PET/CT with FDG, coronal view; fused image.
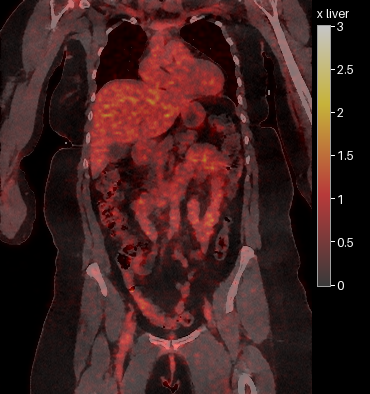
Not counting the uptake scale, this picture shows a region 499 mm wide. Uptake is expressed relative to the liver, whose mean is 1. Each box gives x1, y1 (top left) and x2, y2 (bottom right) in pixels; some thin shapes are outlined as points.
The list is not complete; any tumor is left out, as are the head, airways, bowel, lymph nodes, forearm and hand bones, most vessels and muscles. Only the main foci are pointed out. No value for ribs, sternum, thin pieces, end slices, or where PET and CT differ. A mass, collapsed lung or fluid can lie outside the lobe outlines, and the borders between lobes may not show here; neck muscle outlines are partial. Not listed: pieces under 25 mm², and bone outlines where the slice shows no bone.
The plane lies in the front part of the trunk.
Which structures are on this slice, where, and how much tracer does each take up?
| Structure | Location | Uptake |
|---|---|---|
| bladder | x1=168 y1=331 x2=176 y2=338 | - |
| gallbladder | x1=108 y1=141 x2=127 y2=160 | about 0.3 x liver |
| liver | x1=91 y1=78 x2=188 y2=177 | mean uptake on this slice 1.0 times the whole liver's mean |
| middle lobe of the right lung | x1=95 y1=58 x2=137 y2=88 | about 0.2 x liver |
| upper lobe of the left lung | outline 201,19 217,26 223,39 228,44 229,54 234,63 233,72 236,83 234,94 237,102 227,92 229,74 222,65 210,57 209,54 189,42 180,33 183,26 190,25 | about 0.2 x liver |
| upper lobe of the right lung | x1=100 y1=21 x2=145 y2=60 | about 0.2 x liver |
| pancreas | x1=145 y1=136 x2=172 y2=188 and x1=175 y1=129 x2=196 y2=143 | about 0.6 x liver |
| stomach with its contents | x1=180 y1=101 x2=205 y2=125 | about 0.6 x liver |
| left lobe of the thyroid | x1=160 y1=0 x2=173 y2=9 | - |
| right lobe of the thyroid | x1=147 y1=0 x2=159 y2=8 | - |
| heart muscle | x1=178 y1=58 x2=223 y2=94 | about 0.8 x liver |
| right atrium | x1=139 y1=54 x2=164 y2=85 | about 0.9 x liver |
| left ventricle | x1=190 y1=64 x2=218 y2=90 | about 0.8 x liver |
| right ventricle | x1=158 y1=51 x2=190 y2=93 | about 0.9 x liver |
| aorta | x1=149 y1=30 x2=171 y2=65 and x1=169 y1=196 x2=179 y2=229 | about 0.8 x liver |
| left external iliac artery | x1=204 y1=298 x2=209 y2=307 | - |
| right external iliac or femoral artery | outline 131,310 132,312 130,320 125,330 125,342 122,344 120,342 122,330 124,329 124,325 126,324 127,314 | - |
| right common iliac artery | x1=167 y1=231 x2=172 y2=239 | - |
| left external iliac or femoral vein | x1=204 y1=305 x2=210 y2=322 | - |
| right external iliac or femoral vein | x1=126 y1=321 x2=135 y2=343 | about 0.9 x liver |
| portal or splenic vein | x1=173 y1=141 x2=185 y2=149 | - |
| pulmonary artery | x1=166 y1=40 x2=185 y2=53 | about 0.9 x liver |
| left gluteus medius | x1=241 y1=259 x2=264 y2=324 | about 0.2 x liver |
| left gluteus minimus | x1=235 y1=278 x2=245 y2=310 and x1=244 y1=319 x2=248 y2=325 | about 0.2 x liver |
| right gluteus minimus | x1=91 y1=281 x2=98 y2=295 | - |
| left iliopsoas muscle | x1=210 y1=256 x2=238 y2=358 | about 0.2 x liver |
| right iliopsoas muscle | x1=106 y1=284 x2=125 y2=340 | about 0.2 x liver |
| left iliac bone | outline 243,245 248,245 254,255 249,258 242,273 239,275 237,288 232,300 232,308 229,312 226,312 227,295 238,272 | about 0.4 x liver |
| left pubis | outline 196,329 198,329 199,332 195,337 187,342 183,342 177,349 173,349 172,340 189,335 | about 0.6 x liver |
| right iliac bone | outline 93,261 97,264 104,285 106,286 106,294 102,293 97,280 87,273 86,268 | about 0.5 x liver |
| right pubis | x1=149 y1=334 x2=169 y2=349 | about 0.7 x liver |
| left femur | x1=238 y1=370 x2=256 y2=393 | about 0.2 x liver |
| left humerus | outline 255,0 277,0 275,6 277,22 280,25 291,57 295,61 296,68 310,94 311,123 299,91 292,79 271,20 264,10 255,3 | about 0.3 x liver |
| right humerus | x1=49 y1=0 x2=73 y2=30 | about 0.4 x liver |
| right scapula | x1=80 y1=0 x2=88 y2=7 | - |
| right ribs | x1=122 y1=18 x2=135 y2=23 and x1=106 y1=28 x2=111 y2=33 and x1=97 y1=48 x2=103 y2=55 and x1=92 y1=70 x2=95 y2=78 and x1=91 y1=94 x2=93 y2=100 and x1=88 y1=111 x2=91 y2=119 and x1=86 y1=133 x2=89 y2=142 and x1=83 y1=159 x2=87 y2=167 | - |
| left ribs | x1=190 y1=15 x2=203 y2=22 and x1=214 y1=21 x2=221 y2=25 and x1=226 y1=38 x2=231 y2=44 and x1=232 y1=56 x2=237 y2=63 and x1=237 y1=78 x2=240 y2=85 and x1=237 y1=95 x2=241 y2=104 and x1=240 y1=114 x2=245 y2=122 and x1=244 y1=136 x2=248 y2=143 and x1=246 y1=156 x2=248 y2=163 | - |